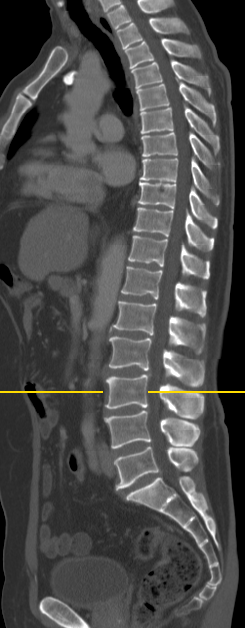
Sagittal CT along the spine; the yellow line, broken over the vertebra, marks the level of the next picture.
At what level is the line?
The line crosses the L3 vertebral body.
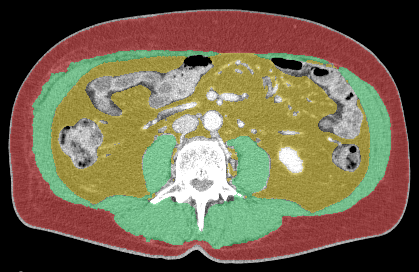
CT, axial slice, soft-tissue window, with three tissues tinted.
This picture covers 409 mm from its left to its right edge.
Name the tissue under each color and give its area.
Yellow: visceral fat, 225 cm²
Green: skeletal muscle, 165 cm²
Red: subcutaneous fat, 256 cm²